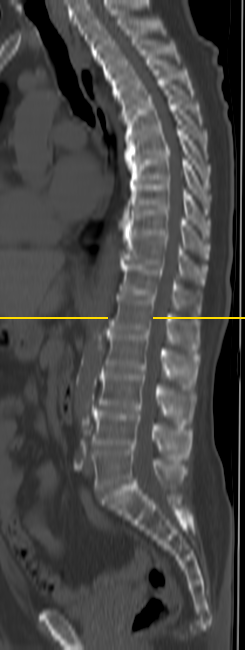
The yellow line on this side view shows where the following axial slice lies.
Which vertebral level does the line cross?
The line crosses the L1 vertebral body.
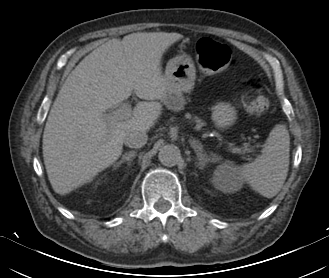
Axial CT, soft-tissue window.
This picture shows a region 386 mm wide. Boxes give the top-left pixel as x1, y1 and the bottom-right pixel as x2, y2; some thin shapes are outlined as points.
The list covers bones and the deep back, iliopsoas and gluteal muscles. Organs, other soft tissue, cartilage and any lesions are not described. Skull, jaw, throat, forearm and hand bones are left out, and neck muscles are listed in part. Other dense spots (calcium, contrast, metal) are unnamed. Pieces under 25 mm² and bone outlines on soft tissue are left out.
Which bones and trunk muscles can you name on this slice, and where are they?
L1 vertebra at x1=131 y1=170 x2=195 y2=224. Left 9th rib: x1=287 y1=109 x2=293 y2=119. The left 10th rib is at x1=294 y1=147 x2=300 y2=166. Left 11th rib at x1=259 y1=206 x2=275 y2=219. Left 12th rib: x1=210 y1=220 x2=226 y2=228. Right 9th rib: x1=37 y1=106 x2=47 y2=121. Right 10th rib: x1=34 y1=159 x2=41 y2=175. Right 11th rib: x1=59 y1=208 x2=73 y2=218. The right 12th rib is at x1=106 y1=218 x2=122 y2=226. Left deep back muscles at x1=170 y1=218 x2=232 y2=250. The right deep back muscles are at x1=87 y1=222 x2=159 y2=250.